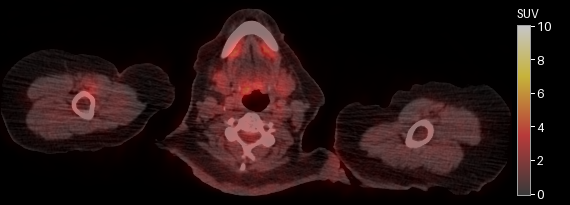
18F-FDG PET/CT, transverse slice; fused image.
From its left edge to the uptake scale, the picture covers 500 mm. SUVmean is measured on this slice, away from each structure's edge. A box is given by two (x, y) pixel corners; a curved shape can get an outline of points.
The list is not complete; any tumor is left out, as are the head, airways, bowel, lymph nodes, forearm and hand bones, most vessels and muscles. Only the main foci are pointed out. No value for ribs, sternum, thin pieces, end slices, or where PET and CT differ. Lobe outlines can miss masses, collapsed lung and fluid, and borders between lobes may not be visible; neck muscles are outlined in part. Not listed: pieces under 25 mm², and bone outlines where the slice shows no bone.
Level of the middle cervical spine.
Left humerus (405, 119)-(433, 148): mean SUV 1.3. Right humerus (72, 91)-(94, 119): mean SUV 1.6. Cervical vertebra (225, 113)-(274, 159) and (227, 118)-(234, 125): mean SUV 1.8.
There is a focus of increased uptake at the level of the middle of the neck, near the midline, in front of the spine (SUV up to 4.5 here), at (242, 85)-(250, 94). A focus of increased uptake lies at the level of the middle of the neck, over 4 cm in front of the spine, at (230, 47)-(238, 56); SUV up to 4.3 here.